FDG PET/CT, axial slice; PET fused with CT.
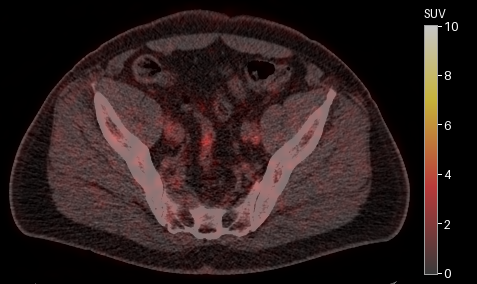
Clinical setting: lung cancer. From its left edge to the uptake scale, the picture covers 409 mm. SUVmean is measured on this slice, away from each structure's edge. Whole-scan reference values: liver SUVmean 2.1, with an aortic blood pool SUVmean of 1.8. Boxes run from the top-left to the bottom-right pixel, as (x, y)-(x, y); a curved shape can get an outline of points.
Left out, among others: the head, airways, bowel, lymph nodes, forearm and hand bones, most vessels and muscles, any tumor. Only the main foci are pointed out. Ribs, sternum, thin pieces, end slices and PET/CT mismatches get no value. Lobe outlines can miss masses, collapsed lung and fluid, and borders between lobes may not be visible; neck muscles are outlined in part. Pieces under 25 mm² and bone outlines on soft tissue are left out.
Pelvis.
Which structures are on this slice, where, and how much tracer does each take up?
[{"structure": "left iliac artery", "location": "(253, 118)-(259, 142)"}, {"structure": "right iliac artery", "location": "(165, 115)-(172, 137)"}, {"structure": "left iliac vein", "location": "(240, 121)-(253, 140)"}, {"structure": "right iliac vein", "location": "(173, 123)-(184, 140)"}, {"structure": "left gluteus maximus", "location": "(250, 195)-(359, 246)", "uptake": "SUVmean 0.5"}, {"structure": "right gluteus maximus", "location": "(51, 172)-(169, 248)", "uptake": "SUVmean 0.6"}, {"structure": "left gluteus medius", "location": "(290, 109)-(367, 202)", "uptake": "SUVmean 0.7"}, {"structure": "right gluteus medius", "location": "outline (63, 98) (72, 100) (79, 136) (109, 169) (110, 179) (132, 187) (133, 193) (66, 176) (53, 165) (54, 118) (57, 103)", "uptake": "SUVmean 0.7"}, {"structure": "left gluteus minimus", "location": "outline (337, 103) (346, 104) (350, 109) (338, 140) (321, 162) (300, 173) (297, 167) (324, 136) (328, 114)", "uptake": "SUVmean 0.7"}, {"structure": "right gluteus minimus", "location": "outline (82, 90) (89, 95) (96, 126) (124, 161) (127, 173) (114, 168) (86, 139) (76, 102) (77, 94)", "uptake": "SUVmean 0.7"}, {"structure": "left iliopsoas", "location": "(260, 87)-(326, 148)", "uptake": "SUVmean 0.7"}, {"structure": "right iliopsoas", "location": "(100, 80)-(161, 142)", "uptake": "SUVmean 0.7"}, {"structure": "left ilium", "location": "outline (331, 89) (335, 96) (327, 109) (315, 146) (293, 167) (269, 214) (254, 228) (259, 184) (271, 157) (299, 131) (313, 112) (324, 105)", "uptake": "SUVmean 1.1"}, {"structure": "right ilium", "location": "outline (96, 94) (109, 101) (125, 128) (149, 150) (150, 162) (162, 187) (159, 216) (151, 210) (143, 187) (126, 161) (103, 136) (94, 105)", "uptake": "SUVmean 1.1"}, {"structure": "sacrum", "location": "(162, 183)-(259, 239)", "uptake": "SUVmean 1.0"}]